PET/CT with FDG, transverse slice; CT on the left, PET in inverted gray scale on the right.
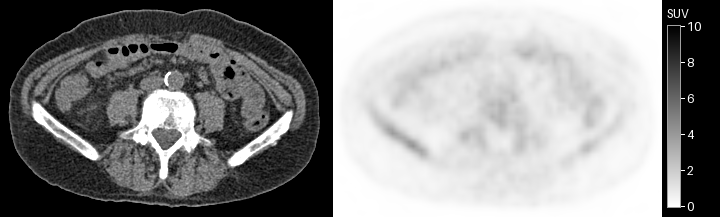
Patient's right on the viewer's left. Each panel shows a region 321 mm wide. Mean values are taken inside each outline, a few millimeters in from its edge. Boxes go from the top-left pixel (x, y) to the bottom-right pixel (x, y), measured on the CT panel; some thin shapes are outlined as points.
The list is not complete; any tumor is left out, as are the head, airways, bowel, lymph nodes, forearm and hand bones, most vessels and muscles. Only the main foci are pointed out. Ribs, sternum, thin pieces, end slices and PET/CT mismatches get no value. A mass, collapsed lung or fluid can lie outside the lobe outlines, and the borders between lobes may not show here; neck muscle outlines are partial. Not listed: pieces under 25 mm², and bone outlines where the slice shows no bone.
Level of the iliac crests.
On this slice:
- Aorta: (164, 70) to (183, 87); SUVmean 1.5
- Inferior vena cava: (141, 76) to (162, 89); SUVmean 1.6
- Left deep back muscles: (171, 152) to (223, 194); SUVmean 1.0
- Right deep back muscles: (106, 145) to (157, 189); SUVmean 1.0
- Left psoas: (198, 93) to (222, 131); SUVmean 1.0
- Right psoas: (106, 88) to (139, 123); SUVmean 1.1
- Left ilium: outline (288, 110) (293, 114) (287, 131) (242, 163) (234, 166) (228, 163) (229, 158) (262, 135); SUVmean 1.6
- Right ilium: outline (32, 101) (88, 142) (99, 158) (86, 157) (73, 144) (38, 123) (31, 114); SUVmean 2.8
- Vertebra: outline (160, 90) (182, 93) (190, 99) (194, 112) (193, 131) (210, 142) (197, 143) (190, 151) (181, 144) (168, 158) (167, 175) (163, 178) (160, 177) (160, 155) (152, 142) (141, 143) (121, 135) (140, 123) (144, 102); SUVmean 2.2